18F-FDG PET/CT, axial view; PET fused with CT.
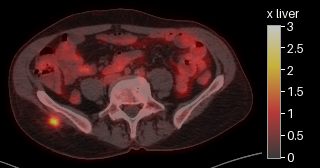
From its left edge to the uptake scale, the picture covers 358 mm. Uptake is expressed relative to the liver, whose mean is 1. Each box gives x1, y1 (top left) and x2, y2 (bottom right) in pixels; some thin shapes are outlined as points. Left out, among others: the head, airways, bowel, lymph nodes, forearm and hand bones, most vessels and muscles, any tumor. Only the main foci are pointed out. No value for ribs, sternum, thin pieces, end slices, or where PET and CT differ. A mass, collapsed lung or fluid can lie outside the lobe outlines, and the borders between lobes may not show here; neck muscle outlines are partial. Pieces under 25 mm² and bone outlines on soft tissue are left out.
Lower abdomen, at the iliac crests.
[{"structure": "left common iliac artery", "location": "x1=135 y1=68 x2=144 y2=75"}, {"structure": "right common iliac artery", "location": "x1=124 y1=68 x2=130 y2=74"}, {"structure": "right common iliac vein", "location": "x1=106 y1=77 x2=111 y2=82"}, {"structure": "left deep back muscles", "location": "x1=139 y1=120 x2=170 y2=143", "uptake": "mean uptake 0.2 times the liver's"}, {"structure": "right deep back muscles", "location": "x1=95 y1=122 x2=129 y2=145", "uptake": "mean uptake 0.2 times the liver's"}, {"structure": "left gluteus medius", "location": "x1=190 y1=97 x2=213 y2=119"}, {"structure": "right gluteus medius", "location": "outline 48,109 62,114 70,120 75,127 58,118 50,117 46,113 46,110"}, {"structure": "left psoas", "location": "x1=148 y1=69 x2=172 y2=94", "uptake": "mean uptake 0.2 times the liver's"}, {"structure": "right psoas", "location": "x1=80 y1=78 x2=104 y2=99", "uptake": "mean uptake 0.2 times the liver's"}, {"structure": "right iliacus", "location": "x1=68 y1=107 x2=82 y2=112"}, {"structure": "left ilium", "location": "outline 222,74 222,85 198,103 178,129 174,124 175,113 194,101 209,87 216,76", "uptake": "mean uptake 0.4 times the liver's"}, {"structure": "right ilium", "location": "outline 39,89 60,106 85,118 92,126 92,130 89,133 83,131 63,113 45,105 37,95", "uptake": "mean uptake 0.4 times the liver's"}, {"structure": "vertebra", "location": "outline 133,78 140,79 151,97 161,103 164,108 144,114 136,122 134,136 131,136 130,124 126,119 112,118 108,113 100,117 99,112 109,105 113,87 122,80", "uptake": "mean uptake 0.5 times the liver's"}]
A focus of increased uptake lies in the right buttock or hip region, at x1=51 y1=120 x2=55 y2=123; peak uptake 2.3 times the liver's mean.